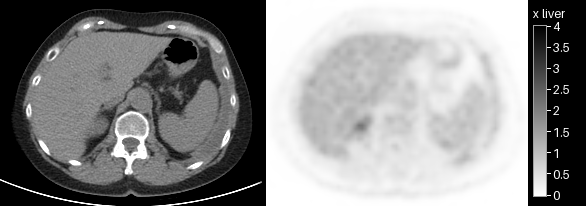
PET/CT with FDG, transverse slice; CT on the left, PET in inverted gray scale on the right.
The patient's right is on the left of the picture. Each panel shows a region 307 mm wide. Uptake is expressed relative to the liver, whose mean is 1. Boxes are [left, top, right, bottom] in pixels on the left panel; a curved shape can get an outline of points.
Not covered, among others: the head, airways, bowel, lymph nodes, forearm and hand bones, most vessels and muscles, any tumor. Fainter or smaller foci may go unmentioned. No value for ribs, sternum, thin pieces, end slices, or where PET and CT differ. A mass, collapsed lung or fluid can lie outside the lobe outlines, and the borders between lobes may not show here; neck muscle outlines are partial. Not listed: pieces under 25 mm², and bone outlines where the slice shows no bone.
Abdominal level.
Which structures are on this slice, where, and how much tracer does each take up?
On this slice:
Left adrenal gland: [157, 99, 160, 109]
Right adrenal gland: [101, 105, 114, 110]
Right kidney: [88, 117, 107, 136]
Liver: [33, 32, 171, 157]; here 1.0 times the whole liver's mean
Spleen: [158, 80, 217, 151]; mean uptake 0.8 times the liver's
Stomach: [162, 37, 198, 77]; mean uptake 0.6 times the liver's
Aorta: [130, 89, 151, 109]; mean uptake 0.8 times the liver's
Inferior vena cava: [103, 93, 123, 104]
Left deep back muscles: [135, 155, 182, 183]; mean uptake 0.3 times the liver's
Right deep back muscles: [74, 154, 123, 182]; mean uptake 0.4 times the liver's
Right psoas: [108, 130, 113, 140]
Vertebrae (parts of two levels): [111, 112, 147, 157] and outline 122,150 129,155 139,151 142,155 142,157 136,157 131,162 130,168 132,171 130,174 125,173 127,166 126,159 122,156 117,156; mean uptake 0.8 times the liver's
Right ribs: [47, 49, 57, 60] and [33, 75, 39, 85] and [26, 104, 30, 116] and [39, 140, 48, 154] and [69, 161, 79, 165]
Left ribs: [223, 67, 229, 78] and [231, 95, 234, 105] and [222, 130, 229, 146] and [188, 162, 202, 169]
On PET there is increased uptake at [92, 124, 96, 127], in or next to the right kidney (peak uptake 2.1 times the liver's mean).